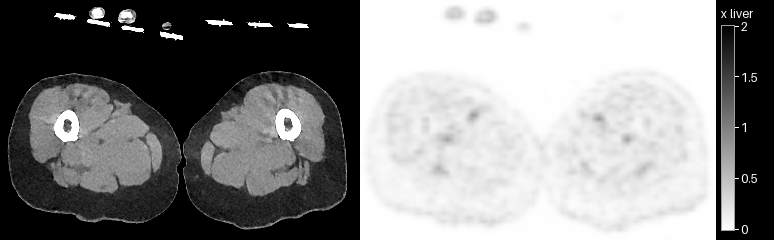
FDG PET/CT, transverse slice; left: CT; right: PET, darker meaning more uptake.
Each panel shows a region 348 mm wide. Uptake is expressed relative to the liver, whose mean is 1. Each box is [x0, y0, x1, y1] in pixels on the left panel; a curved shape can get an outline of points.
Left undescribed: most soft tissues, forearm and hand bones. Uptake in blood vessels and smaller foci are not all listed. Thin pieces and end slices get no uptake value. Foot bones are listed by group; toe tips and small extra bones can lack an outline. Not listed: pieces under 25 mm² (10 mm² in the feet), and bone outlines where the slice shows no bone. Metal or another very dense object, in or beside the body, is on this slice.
Thigh level.
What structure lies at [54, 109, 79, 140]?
Right femur, mean uptake 0.2 times the liver's.
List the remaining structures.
Left femur: [275, 106, 302, 139]; mean uptake 0.2 times the liver's